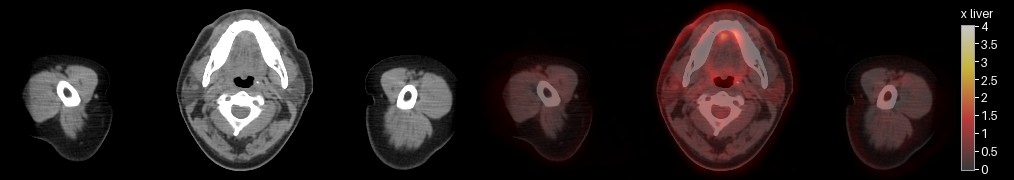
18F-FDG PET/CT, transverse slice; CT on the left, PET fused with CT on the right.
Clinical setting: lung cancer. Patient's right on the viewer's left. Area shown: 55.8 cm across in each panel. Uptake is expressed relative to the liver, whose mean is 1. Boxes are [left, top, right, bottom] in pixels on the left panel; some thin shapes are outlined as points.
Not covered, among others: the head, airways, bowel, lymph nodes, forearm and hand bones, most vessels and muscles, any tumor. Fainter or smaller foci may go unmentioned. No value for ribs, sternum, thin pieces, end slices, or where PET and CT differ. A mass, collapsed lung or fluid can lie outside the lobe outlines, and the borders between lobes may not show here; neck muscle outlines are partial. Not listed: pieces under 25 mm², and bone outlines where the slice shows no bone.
Level of the upper cervical spine.
| Structure | Location | Uptake |
|---|---|---|
| left humerus | [397, 85, 416, 109] | mean uptake 0.5 times the liver's |
| right humerus | [57, 81, 79, 106] | mean uptake 0.3 times the liver's |
| cervical vertebra | [217, 92, 263, 134] | mean uptake 0.6 times the liver's |
Focal uptake at the level of the upper neck, over 4 cm in front of the spine, at [239, 32, 247, 40]: peak uptake 2.1 times the liver's mean. There is a focus of increased uptake at the level of the upper neck, over 4 cm in front of the spine, near the midline (peak uptake 1.9 times the liver's mean), at [251, 31, 259, 39].